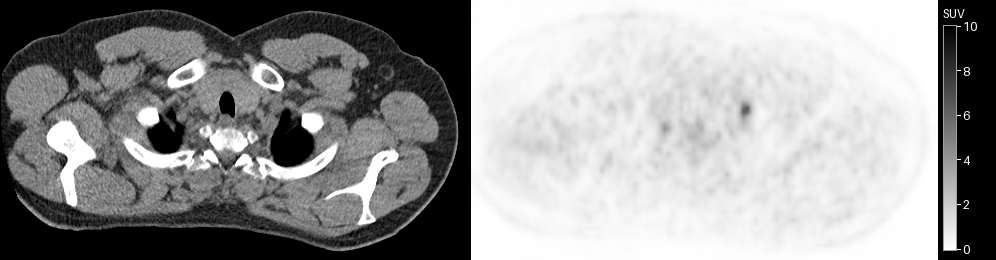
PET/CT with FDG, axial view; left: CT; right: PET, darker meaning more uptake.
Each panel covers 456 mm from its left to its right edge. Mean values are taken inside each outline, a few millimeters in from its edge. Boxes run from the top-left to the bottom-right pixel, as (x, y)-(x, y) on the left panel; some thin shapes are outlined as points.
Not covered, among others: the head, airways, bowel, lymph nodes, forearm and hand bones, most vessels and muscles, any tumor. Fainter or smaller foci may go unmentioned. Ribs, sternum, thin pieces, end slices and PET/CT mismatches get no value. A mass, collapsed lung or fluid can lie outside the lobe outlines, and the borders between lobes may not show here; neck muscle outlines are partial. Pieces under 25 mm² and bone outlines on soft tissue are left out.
Level of the thoracic inlet.
Anatomy and uptake:
Upper lobe of the left lung: (272, 113)-(310, 165)
Upper lobe of the right lung: (151, 125)-(178, 150)
Left lobe of the thyroid: (229, 82)-(259, 112); mean SUV 1.6
Right lobe of the thyroid: (198, 81)-(228, 113); mean SUV 1.4
Left paraspinal muscles: (229, 172)-(262, 200); mean SUV 1.1
Right paraspinal muscles: (184, 169)-(219, 197); mean SUV 0.8
Left clavicle: (253, 64)-(283, 90); mean SUV 1.2
Right clavicle: (166, 61)-(203, 87); mean SUV 0.9
Left scapula: outline (382, 150) (394, 150) (397, 157) (377, 174) (369, 202) (374, 220) (360, 223) (363, 201) (358, 194) (345, 191) (331, 195) (356, 183) (372, 157); mean SUV 0.9
Right scapula: (47, 120)-(97, 204); mean SUV 1.3
Vertebrae (parts of two levels): (209, 129)-(247, 151) and (188, 150)-(217, 171) and (235, 155)-(265, 179); mean SUV 2.1
Right ribs: (138, 109)-(157, 125) and (200, 130)-(207, 135) and (126, 140)-(160, 165)
Left ribs: (301, 115)-(322, 132) and (249, 134)-(256, 141) and outline (332, 146) (336, 148) (330, 160) (307, 176) (287, 179) (272, 176) (258, 160) (280, 167) (297, 167) (310, 163)
Focal uptake in the lower neck or upper chest, left of the midline, at (269, 102)-(279, 118): SUV up to 6.5 here.